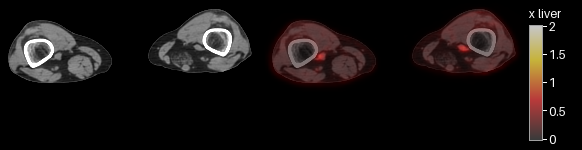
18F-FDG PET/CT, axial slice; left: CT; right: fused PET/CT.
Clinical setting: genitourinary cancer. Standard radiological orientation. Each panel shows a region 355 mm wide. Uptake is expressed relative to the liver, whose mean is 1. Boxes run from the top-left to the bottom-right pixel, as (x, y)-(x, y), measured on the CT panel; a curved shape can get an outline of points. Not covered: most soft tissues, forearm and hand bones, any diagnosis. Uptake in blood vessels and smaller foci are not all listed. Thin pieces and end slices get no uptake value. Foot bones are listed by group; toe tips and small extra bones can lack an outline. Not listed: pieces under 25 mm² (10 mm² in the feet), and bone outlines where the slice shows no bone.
Thigh level.
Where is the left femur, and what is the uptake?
At (202, 28)-(231, 55); mean uptake 0.1 times the liver's.
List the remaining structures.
Right femur: (24, 39)-(53, 67); mean uptake 0.1 times the liver's